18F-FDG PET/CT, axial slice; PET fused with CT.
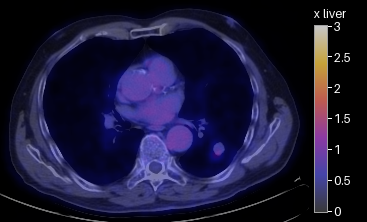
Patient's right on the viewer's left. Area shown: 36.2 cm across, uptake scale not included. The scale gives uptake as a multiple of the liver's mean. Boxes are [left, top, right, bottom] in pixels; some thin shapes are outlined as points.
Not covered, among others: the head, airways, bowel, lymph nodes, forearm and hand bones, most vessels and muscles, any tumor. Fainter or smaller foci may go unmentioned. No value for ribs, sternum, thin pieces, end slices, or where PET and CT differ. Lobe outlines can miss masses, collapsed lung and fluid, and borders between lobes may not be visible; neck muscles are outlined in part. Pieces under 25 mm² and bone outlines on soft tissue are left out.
The slice passes through the chest.
Structures:
Left lower lobe: [180, 100, 251, 175]; mean uptake 0.2 times the liver's
Right lower lobe: [47, 116, 142, 183]; mean uptake 0.2 times the liver's
Right middle lobe: [46, 42, 131, 120]; mean uptake 0.2 times the liver's
Left upper lobe: [148, 29, 251, 118]; mean uptake 0.2 times the liver's
Right upper lobe: [85, 38, 143, 59] and [43, 88, 54, 122]
Left atrium: [138, 96, 177, 123]; mean uptake 0.8 times the liver's
Aorta: [121, 71, 152, 100] and [166, 125, 192, 151]; mean uptake 0.8 times the liver's
Junction of the right ventricular outflow tract and the main pulmonary artery: [148, 56, 174, 84]
Left deep back muscles: [160, 183, 191, 197]; mean uptake 0.4 times the liver's
Right deep back muscles: [122, 183, 151, 199]; mean uptake 0.3 times the liver's
Left scapula: outline 275,119 279,120 278,127 255,155 249,160 242,162 266,141 270,134 270,125
Right scapula: outline 28,145 38,151 40,158 44,163 51,166 60,176 66,177 70,181 66,181 55,175 47,166 39,162 28,151
Sternum: [129, 25, 162, 38]
Vertebrae (parts of two levels): outline 147,135 155,135 161,140 169,156 168,170 184,179 184,184 156,177 143,179 131,188 128,187 128,181 142,168 140,146 and [149, 178, 163, 189]
Right ribs: [63, 41, 80, 53] and [38, 80, 44, 102] and [40, 120, 48, 136] and [50, 145, 62, 163] and [134, 163, 139, 172] and [75, 177, 99, 191]
Left ribs: [227, 42, 244, 61] and [251, 79, 257, 92] and [252, 106, 257, 120] and [244, 129, 252, 147] and [172, 162, 177, 171] and [206, 167, 232, 182]